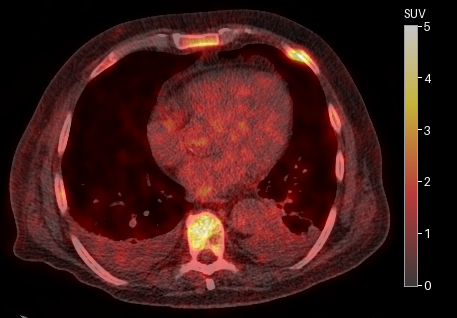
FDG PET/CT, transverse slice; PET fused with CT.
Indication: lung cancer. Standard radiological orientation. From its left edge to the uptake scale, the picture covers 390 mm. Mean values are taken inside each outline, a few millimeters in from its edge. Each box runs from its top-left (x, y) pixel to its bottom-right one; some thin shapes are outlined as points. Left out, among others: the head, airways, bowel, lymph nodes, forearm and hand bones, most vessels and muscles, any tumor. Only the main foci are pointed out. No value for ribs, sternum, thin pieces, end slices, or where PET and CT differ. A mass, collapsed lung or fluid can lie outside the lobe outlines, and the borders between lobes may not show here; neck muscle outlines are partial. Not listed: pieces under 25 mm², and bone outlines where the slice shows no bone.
Thoracic level.
| Structure | Location | Uptake |
|---|---|---|
| left lower lobe | (259, 122) to (336, 230) and (283, 215) to (310, 234) | SUVmean 0.6 |
| right lower lobe | (62, 117) to (192, 240) | SUVmean 0.5 |
| right middle lobe | (73, 51) to (198, 149) | SUVmean 0.4 |
| left upper lobe | outline (248, 45) (276, 48) (302, 76) (310, 75) (318, 80) (329, 123) (310, 124) (293, 138) (294, 99) (288, 80) (261, 53) (223, 53) (242, 50) | SUVmean 0.5 |
| myocardium | outline (256, 73) (279, 77) (292, 97) (286, 141) (272, 161) (258, 167) (251, 162) (270, 144) (279, 123) (282, 100) (276, 87) (267, 81) (253, 84) (232, 123) (217, 121) (217, 116) (230, 103) (237, 88) | SUVmean 1.2 |
| left atrium | (179, 144) to (250, 195) | SUVmean 1.5 |
| right atrium | (146, 104) to (185, 164) | SUVmean 1.3 |
| left ventricle | (213, 82) to (281, 161) | SUVmean 1.3 |
| right ventricle | (179, 68) to (255, 115) | SUVmean 1.1 |
| aorta | (231, 197) to (269, 233) and (183, 122) to (205, 144) | SUVmean 1.3 |
| left deep back muscles | (216, 273) to (261, 289) | SUVmean 0.6 |
| right deep back muscles | (156, 273) to (204, 290) | SUVmean 0.7 |
| sternum | (175, 32) to (219, 48) | - |
| vertebrae (parts of two levels) | (176, 213) to (238, 278) and (206, 279) to (213, 289) | SUVmean 3.4 |
| right ribs | (89, 53) to (116, 78) and (59, 116) to (70, 155) and (56, 177) to (65, 213) and outline (74, 237) (106, 273) (127, 283) (116, 284) (105, 280) (91, 269) (77, 252) | - |
| left ribs | (287, 47) to (318, 73) and (328, 105) to (339, 132) and (336, 153) to (342, 179) and outline (333, 210) (335, 216) (324, 243) (309, 261) (302, 266) (290, 269) (302, 261) (313, 249) | - |